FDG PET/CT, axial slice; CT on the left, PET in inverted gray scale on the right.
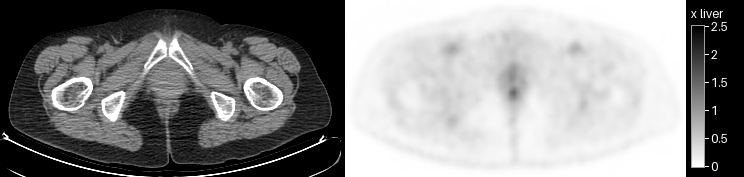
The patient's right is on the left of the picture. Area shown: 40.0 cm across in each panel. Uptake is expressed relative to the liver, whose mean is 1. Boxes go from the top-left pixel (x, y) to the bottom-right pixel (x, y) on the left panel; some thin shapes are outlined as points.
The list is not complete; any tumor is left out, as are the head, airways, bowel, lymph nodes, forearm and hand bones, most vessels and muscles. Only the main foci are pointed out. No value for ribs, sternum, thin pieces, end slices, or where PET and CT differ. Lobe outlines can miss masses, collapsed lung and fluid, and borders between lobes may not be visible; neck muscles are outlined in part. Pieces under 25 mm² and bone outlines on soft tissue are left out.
The slice passes through the pelvis.
The left gluteus maximus is at (200, 112) to (287, 147), mean uptake 0.2 times the liver's. Right gluteus maximus, (52, 113) to (140, 148), mean uptake 0.3 times the liver's. Left iliopsoas (243, 58) to (261, 75): mean uptake 0.3 times the liver's. The right iliopsoas is at (76, 56) to (93, 75), mean uptake 0.3 times the liver's. Left ischium, (210, 92) to (234, 120), mean uptake 0.3 times the liver's. Left pubic bone, (169, 39) to (193, 77), mean uptake 0.4 times the liver's. The right ischium is at (101, 91) to (124, 121), mean uptake 0.4 times the liver's. Right pubic bone at (143, 39) to (166, 73). Left femur (244, 77) to (283, 110): mean uptake 0.2 times the liver's. The right femur is at (51, 76) to (92, 110), mean uptake 0.2 times the liver's.